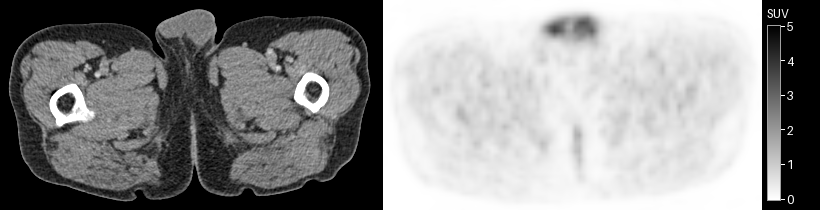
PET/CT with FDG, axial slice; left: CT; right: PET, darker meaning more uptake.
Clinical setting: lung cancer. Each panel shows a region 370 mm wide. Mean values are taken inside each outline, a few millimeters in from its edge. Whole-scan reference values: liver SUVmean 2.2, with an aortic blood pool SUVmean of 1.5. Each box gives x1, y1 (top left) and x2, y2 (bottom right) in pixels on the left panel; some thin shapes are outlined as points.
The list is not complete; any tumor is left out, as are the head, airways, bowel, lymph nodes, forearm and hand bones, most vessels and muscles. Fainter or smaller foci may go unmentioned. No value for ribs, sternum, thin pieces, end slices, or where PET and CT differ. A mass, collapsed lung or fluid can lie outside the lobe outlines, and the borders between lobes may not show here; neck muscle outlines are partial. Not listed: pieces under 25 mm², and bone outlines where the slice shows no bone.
Upper thighs.
| Structure | Location | Uptake |
|---|---|---|
| left gluteus maximus | x1=238 y1=121 x2=328 y2=182 | SUVmean about 0.5 |
| right gluteus maximus | x1=50 y1=137 x2=152 y2=187 | SUVmean about 0.5 |
| left femur | x1=293 y1=72 x2=328 y2=112 | SUVmean about 0.8 |
| right femur | x1=49 y1=84 x2=94 y2=125 | SUVmean about 0.7 |